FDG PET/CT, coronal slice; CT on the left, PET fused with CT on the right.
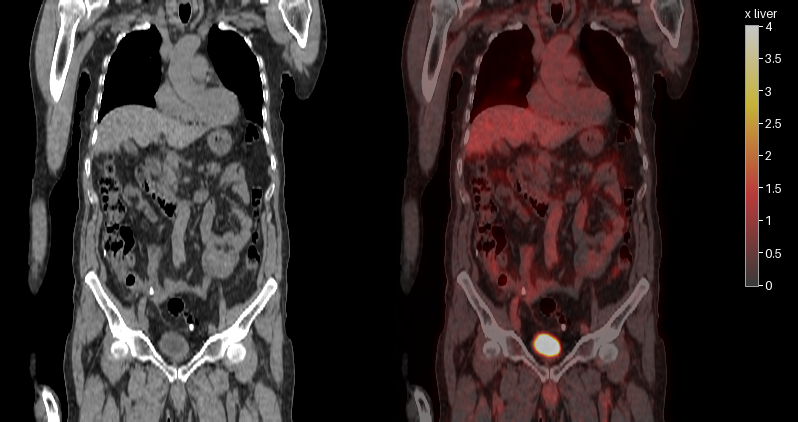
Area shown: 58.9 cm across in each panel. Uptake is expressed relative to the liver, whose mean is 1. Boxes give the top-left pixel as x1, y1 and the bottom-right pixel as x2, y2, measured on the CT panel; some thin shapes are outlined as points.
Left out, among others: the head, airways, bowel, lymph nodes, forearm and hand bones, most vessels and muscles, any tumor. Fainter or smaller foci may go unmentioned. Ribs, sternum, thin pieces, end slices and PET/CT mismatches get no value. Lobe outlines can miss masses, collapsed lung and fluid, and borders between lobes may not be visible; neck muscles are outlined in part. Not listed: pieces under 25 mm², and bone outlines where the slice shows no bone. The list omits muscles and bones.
The plane lies in the middle of the trunk.
On this slice:
Bladder: x1=159 y1=331 x2=188 y2=358; peak above the display maximum of 4 x liver
Gallbladder: x1=122 y1=141 x2=135 y2=149
Liver: x1=95 y1=106 x2=208 y2=152; here 0.9 times the whole liver's mean
Lower lobe of the right lung: x1=98 y1=116 x2=101 y2=121
Middle lobe of the right lung: x1=99 y1=81 x2=157 y2=115; about 0.4 x liver
Upper lobe of the left lung: x1=208 y1=28 x2=262 y2=124; about 0.2 x liver
Upper lobe of the right lung: x1=105 y1=28 x2=160 y2=83; about 0.2 x liver
Pancreas: x1=155 y1=163 x2=176 y2=199 and x1=205 y1=163 x2=220 y2=174; about 0.5 x liver
Stomach with its contents: x1=207 y1=131 x2=231 y2=155; about 0.5 x liver
Left lobe of the thyroid: x1=192 y1=0 x2=197 y2=12
Right lobe of the thyroid: x1=172 y1=0 x2=177 y2=12
Heart muscle: outline 207,88 227,88 228,91 235,94 239,112 234,121 230,121 229,124 205,124 204,121 196,121 192,115 191,106 194,106 197,113 200,113 205,119 210,119 211,122 223,122 224,119 228,119 231,115 233,106 230,97 226,93 205,93
Right atrium: x1=154 y1=81 x2=187 y2=118; about 0.7 x liver
Left ventricle: x1=192 y1=91 x2=232 y2=121; about 0.5 x liver
Right ventricle: x1=183 y1=109 x2=193 y2=121
Aorta: x1=169 y1=34 x2=198 y2=99 and x1=172 y1=206 x2=190 y2=255; about 0.7 x liver
Left external iliac artery: x1=210 y1=322 x2=215 y2=327
Left common iliac artery: x1=182 y1=256 x2=184 y2=262
Right iliac artery: x1=138 y1=297 x2=145 y2=318
Right common iliac artery: x1=174 y1=259 x2=179 y2=268
Left external iliac or femoral vein: x1=208 y1=328 x2=215 y2=333
Right external iliac vein: x1=140 y1=316 x2=147 y2=330
Portal or splenic vein: x1=167 y1=156 x2=177 y2=168 and x1=198 y1=166 x2=202 y2=171 and x1=152 y1=138 x2=158 y2=140
Pulmonary artery: x1=191 y1=56 x2=206 y2=77; about 0.7 x liver